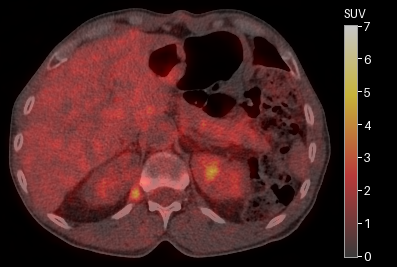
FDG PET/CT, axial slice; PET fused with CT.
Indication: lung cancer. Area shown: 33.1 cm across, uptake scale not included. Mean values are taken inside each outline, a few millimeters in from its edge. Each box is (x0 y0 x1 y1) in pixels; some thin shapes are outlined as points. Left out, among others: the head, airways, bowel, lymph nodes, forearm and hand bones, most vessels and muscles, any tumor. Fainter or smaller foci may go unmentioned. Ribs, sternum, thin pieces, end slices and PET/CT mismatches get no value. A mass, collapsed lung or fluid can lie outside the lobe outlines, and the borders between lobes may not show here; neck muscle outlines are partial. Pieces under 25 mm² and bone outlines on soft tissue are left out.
Level of the lung bases and upper abdomen.
Outlined structures:
- Left adrenal gland: (184 129 198 140)
- Right adrenal gland: (119 139 135 151)
- Left kidney: (193 155 247 198); SUVmean 2.3, above the liver
- Right kidney: (84 155 138 205); SUVmean 1.7, similar to the liver
- Liver: (22 30 177 211); SUVmean 1.7
- Left upper lobe: (255 38 286 68)
- Pancreas: (224 124 267 151) and (184 107 209 126); SUVmean 1.7, similar to the liver
- Spleen: (288 142 304 177); SUVmean 1.0, below the liver
- Stomach: (148 32 243 95) and (208 119 232 135); SUVmean 0.4, well below the liver
- Aorta: (144 119 173 149); SUVmean 1.3, below the liver
- Inferior vena cava: (121 121 140 140); SUVmean 1.4, below the liver
- Left deep back muscles: (171 212 247 248); SUVmean 0.6
- Right deep back muscles: (93 213 160 245); SUVmean 0.8
- Vertebra: (141 167 189 192) and (148 201 180 225)
- Right ribs: (51 53 65 65) and (24 98 33 114) and (14 135 21 150) and (18 172 26 192) and (113 204 132 218) and (49 215 69 228)
- Left ribs: (287 57 298 77) and (305 106 312 125) and (309 144 315 160) and (301 181 308 197) and (200 207 223 222) and (266 215 283 227)
On PET there is increased uptake at (209 169 215 174), in or next to the left kidney (peak SUV 4.3 in this picture).